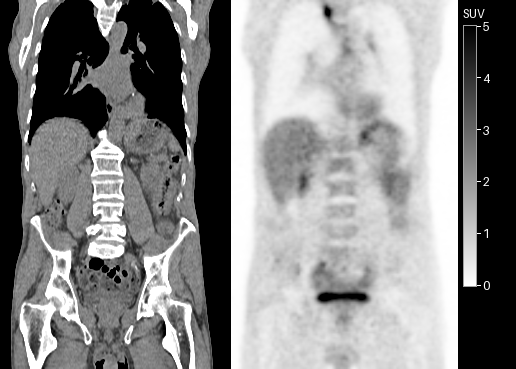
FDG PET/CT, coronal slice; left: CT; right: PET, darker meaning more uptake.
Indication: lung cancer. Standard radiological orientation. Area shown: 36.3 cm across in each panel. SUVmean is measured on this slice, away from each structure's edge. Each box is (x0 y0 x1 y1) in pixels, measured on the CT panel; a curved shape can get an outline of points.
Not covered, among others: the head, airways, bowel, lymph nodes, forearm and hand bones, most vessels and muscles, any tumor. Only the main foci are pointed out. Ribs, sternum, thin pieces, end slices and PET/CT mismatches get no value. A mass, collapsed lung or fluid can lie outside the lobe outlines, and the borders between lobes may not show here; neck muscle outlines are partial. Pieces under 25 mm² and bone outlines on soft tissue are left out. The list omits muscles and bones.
The plane lies in the middle of the trunk.
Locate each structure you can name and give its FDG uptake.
| Structure | Location | Uptake |
|---|---|---|
| urinary bladder | (85 294 103 302) and (119 294 130 302) | peak over SUV 5, where the scale ends |
| left kidney | (140 163 158 183) | - |
| right kidney | (59 167 74 198) | SUVmean about 2.2, similar to the liver |
| liver | (30 118 86 205) | SUVmean about 2.2 |
| left lower lobe | (117 0 185 151) | SUVmean about 0.4, well below the liver |
| right lower lobe | (29 22 107 138) | SUVmean about 0.4, well below the liver |
| right middle lobe | (40 45 64 53) | - |
| left upper lobe | (140 15 168 40) and (139 0 156 5) | - |
| right upper lobe | (42 0 93 46) | SUVmean about 0.3, well below the liver |
| pancreas | (154 155 166 160) | - |
| spleen | (168 135 178 151) | - |
| stomach | (124 120 167 153) | SUVmean about 2.2; within 1 cm of its outline or inside it: peak SUV 4.0 in this picture |
| myocardium | (126 96 145 115) | SUVmean about 2.1, similar to the liver |
| left atrium | (91 62 129 95) | SUVmean about 1.4, below the liver |
| aorta | (108 107 124 139) and (111 21 127 50) | SUVmean about 1.4, below the liver |
| left iliac vein | (125 253 135 259) | - |
| pulmonary artery | (137 39 145 50) | - |
On PET there is increased uptake at (87 292 134 301), in or next to the urinary bladder (peak over SUV 5, where the scale ends).
There is a focus of increased uptake in the chest, right of the midline, next to the spine and the right upper lobe (peak over SUV 5, where the scale ends), at (93 6 98 18). At the edge of a vertebra, degenerative change or muscle can take up FDG; infection, inflammation or a tumor can look the same.